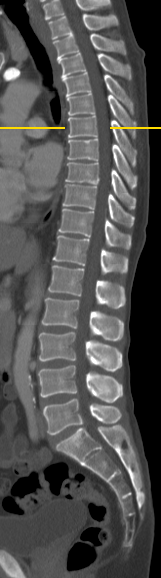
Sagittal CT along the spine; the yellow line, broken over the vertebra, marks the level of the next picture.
Level: T7.
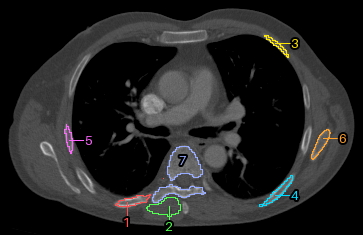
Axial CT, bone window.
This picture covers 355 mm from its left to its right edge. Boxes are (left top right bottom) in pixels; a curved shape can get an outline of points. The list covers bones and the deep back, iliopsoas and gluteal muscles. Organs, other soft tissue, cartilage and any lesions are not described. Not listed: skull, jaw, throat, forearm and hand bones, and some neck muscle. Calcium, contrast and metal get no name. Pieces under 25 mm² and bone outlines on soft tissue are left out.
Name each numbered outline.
1: right 7th rib
2: right deep back muscles
3: left 4th rib
4: left 7th rib
5: right 5th rib
6: left scapula
7: T7 vertebra
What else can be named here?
Part of T6: (183 201 188 213)
Left 5th rib: (303 84 309 108)
Left 6th rib: (301 127 311 154)
Left 8th rib: (202 175 211 190)
Right 4th rib: (69 55 89 96)
Right 6th rib: (76 169 94 193)
Sternum: (162 29 206 43)
Right scapula: outline 43,141 52,146 62,173 79,192 74,191 65,182 55,160 42,152 40,143
Left deep back muscles: (190 197 228 216)